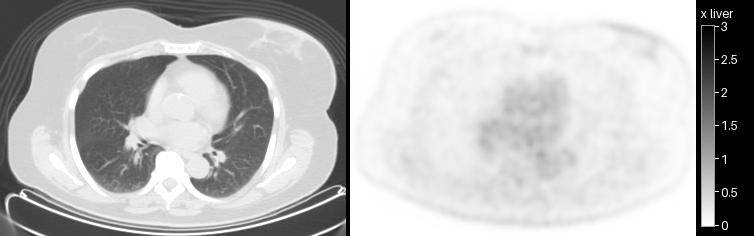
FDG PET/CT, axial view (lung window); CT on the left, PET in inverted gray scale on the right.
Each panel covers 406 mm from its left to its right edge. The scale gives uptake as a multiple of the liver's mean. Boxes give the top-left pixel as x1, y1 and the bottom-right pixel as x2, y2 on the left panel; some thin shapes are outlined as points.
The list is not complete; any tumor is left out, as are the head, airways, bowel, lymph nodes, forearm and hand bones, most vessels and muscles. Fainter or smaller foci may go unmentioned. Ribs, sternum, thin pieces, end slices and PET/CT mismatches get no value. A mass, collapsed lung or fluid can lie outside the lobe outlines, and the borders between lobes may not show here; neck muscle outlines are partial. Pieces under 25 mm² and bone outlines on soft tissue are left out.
The slice passes through the chest.
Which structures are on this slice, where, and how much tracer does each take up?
[{"structure": "left lower lobe", "location": "x1=191 y1=147 x2=265 y2=197", "uptake": "mean uptake 0.3 times the liver's"}, {"structure": "right lower lobe", "location": "x1=77 y1=139 x2=163 y2=192", "uptake": "mean uptake 0.3 times the liver's"}, {"structure": "right middle lobe", "location": "x1=79 y1=72 x2=162 y2=140", "uptake": "mean uptake 0.2 times the liver's"}, {"structure": "left upper lobe", "location": "x1=187 y1=55 x2=273 y2=153", "uptake": "mean uptake 0.2 times the liver's"}, {"structure": "right upper lobe", "location": "outline 156,55 173,55 177,58 166,64 160,72 122,72 101,78 83,93 78,106 78,128 85,138 77,142 75,105 88,79 98,70 119,61"}, {"structure": "left atrium", "location": "x1=164 y1=122 x2=200 y2=145", "uptake": "mean uptake 0.8 times the liver's"}, {"structure": "right atrium", "location": "x1=149 y1=83 x2=163 y2=107"}, {"structure": "right ventricle", "location": "x1=179 y1=72 x2=214 y2=105", "uptake": "mean uptake 0.6 times the liver's"}, {"structure": "aorta", "location": "x1=163 y1=93 x2=192 y2=118 and x1=187 y1=155 x2=209 y2=177", "uptake": "mean uptake 0.7 times the liver's"}, {"structure": "pulmonary artery", "location": "x1=219 y1=155 x2=223 y2=159"}, {"structure": "left deep back muscles", "location": "x1=173 y1=196 x2=201 y2=210", "uptake": "mean uptake 0.4 times the liver's"}, {"structure": "right deep back muscles", "location": "x1=134 y1=194 x2=163 y2=207", "uptake": "mean uptake 0.3 times the liver's"}, {"structure": "left scapula", "location": "x1=258 y1=158 x2=294 y2=186"}, {"structure": "right scapula", "location": "x1=50 y1=154 x2=81 y2=184"}, {"structure": "sternum", "location": "x1=165 y1=43 x2=196 y2=53"}, {"structure": "vertebrae (parts of two levels)", "location": "x1=157 y1=153 x2=182 y2=191 and x1=155 y1=183 x2=165 y2=191 and x1=155 y1=190 x2=182 y2=204"}, {"structure": "right ribs", "location": "x1=83 y1=65 x2=101 y2=80 and x1=69 y1=90 x2=77 y2=109 and outline 71,138 74,141 83,167 103,195 96,191 81,173 73,156 and x1=141 y1=173 x2=156 y2=193"}, {"structure": "left ribs", "location": "x1=256 y1=69 x2=271 y2=87 and x1=274 y1=99 x2=278 y2=117 and x1=263 y1=135 x2=275 y2=170 and x1=183 y1=174 x2=216 y2=201"}]